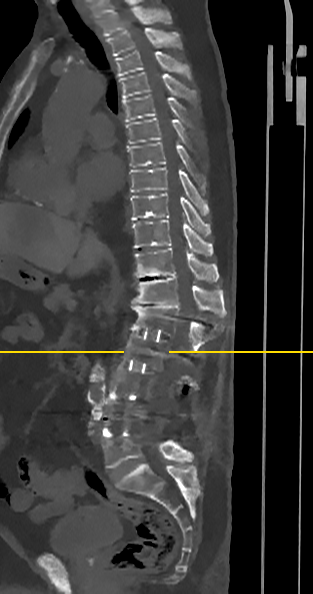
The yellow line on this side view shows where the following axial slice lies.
The line runs through the body of L2.
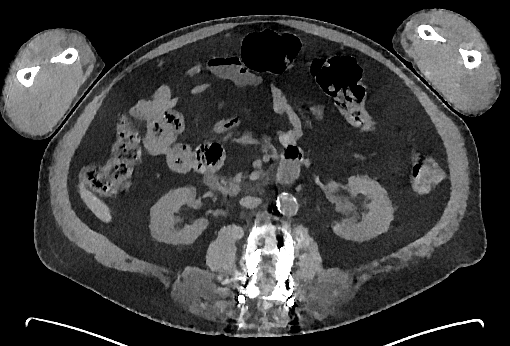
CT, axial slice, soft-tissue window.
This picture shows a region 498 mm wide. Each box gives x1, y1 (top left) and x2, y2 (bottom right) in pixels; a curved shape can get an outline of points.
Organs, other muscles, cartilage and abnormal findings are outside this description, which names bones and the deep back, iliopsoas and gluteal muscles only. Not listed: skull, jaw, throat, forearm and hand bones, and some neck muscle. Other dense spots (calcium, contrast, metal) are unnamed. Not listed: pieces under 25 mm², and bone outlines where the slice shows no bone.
[{"structure": "part of L1", "location": "x1=273 y1=289 x2=280 y2=297"}, {"structure": "L2", "location": "x1=245 y1=227 x2=294 y2=274 and x1=247 y1=276 x2=255 y2=289 and x1=278 y1=278 x2=283 y2=288"}, {"structure": "left paraspinal muscles", "location": "x1=300 y1=279 x2=345 y2=317"}, {"structure": "right paraspinal muscles", "location": "x1=178 y1=285 x2=239 y2=318 and x1=244 y1=307 x2=254 y2=320"}, {"structure": "left psoas muscle", "location": "x1=297 y1=228 x2=319 y2=277"}, {"structure": "right psoas muscle", "location": "x1=208 y1=225 x2=240 y2=275"}]